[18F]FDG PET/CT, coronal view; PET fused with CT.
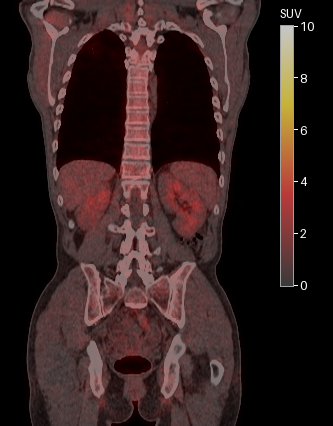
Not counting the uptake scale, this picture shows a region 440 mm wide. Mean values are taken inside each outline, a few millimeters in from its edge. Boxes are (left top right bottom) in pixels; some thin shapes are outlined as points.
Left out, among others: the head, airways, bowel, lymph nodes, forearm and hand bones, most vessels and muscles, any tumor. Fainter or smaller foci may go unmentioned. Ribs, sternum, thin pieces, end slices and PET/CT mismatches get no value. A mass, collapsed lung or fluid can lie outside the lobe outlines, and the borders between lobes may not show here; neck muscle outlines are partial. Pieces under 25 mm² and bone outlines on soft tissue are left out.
The plane lies in the back part of the trunk.
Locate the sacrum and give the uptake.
At (124 276 171 316) and (99 278 125 314); SUVmean 1.2.
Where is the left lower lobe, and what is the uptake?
At (151 58 219 175); SUVmean 0.4, well below the liver.
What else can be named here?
Left upper lobe: (156 32 204 68); SUVmean 0.4, well below the liver
Left scapula: outline 204,8 208,8 211,11 210,18 213,23 225,24 225,35 223,38 223,44 225,51 226,78 228,81 228,98 226,110 223,110 223,105 227,97 227,83 224,80 225,60 223,45 220,36 214,29 210,29 204,22 and (226 0 241 5); SUVmean 0.9
Left clavicle: (196 0 221 8); SUVmean 1.2
Vertebrae (parts of 18 levels): (138 0 142 5) and (138 9 142 14) and (138 19 145 25) and (132 21 162 37) and (121 23 129 31) and (129 36 138 44) and (146 38 153 46) and (128 49 150 65) and (127 66 147 80) and (126 81 147 95) and (126 96 147 108) and (125 111 148 125) and (124 126 148 142) and (122 143 148 159) and (121 161 150 177) and (121 180 148 198) and (143 203 147 215) and (120 205 129 215) and outline 124,220 129,221 129,226 134,233 131,236 128,250 125,247 126,233 113,232 109,228 110,223 120,227 and (136 221 154 250) and (120 240 124 252) and outline 145,240 150,254 148,256 146,252 143,255 145,262 142,271 135,256 129,259 127,269 124,269 122,259 132,250 142,253 and (153 248 159 254) and (116 261 131 279) and (137 261 151 279) and (157 266 162 271); SUVmean 1.8
Left hip bone: (160 334 184 397); SUVmean 0.9
Right gluteus maximus: (36 312 83 425); SUVmean 0.6
Right deep back muscles: (118 2 136 27); SUVmean 1.4
Left femur: (210 360 223 384); SUVmean 0.3
Spleen: (170 161 215 207); SUVmean 1.4, similar to the liver
Liver: (59 160 114 209); SUVmean 1.5
Left ilium: (166 261 194 327); SUVmean 1.3
Left kidney: (159 173 204 235); SUVmean 1.8, above the liver
Left psoas: (151 190 162 224)
Left ribs: (164 23 181 33) and (187 34 202 46) and (157 36 162 42) and (151 51 155 59) and (205 58 211 68) and (210 79 216 89) and (212 98 219 108) and (214 113 221 123) and (216 129 222 140) and (218 150 223 162) and (219 175 223 185) and (214 205 218 213)
Right hip bone: (87 342 103 397); SUVmean 0.9
Right psoas: (113 186 119 205)
Right ilium: (81 263 101 324); SUVmean 1.3
Right upper lobe: (68 30 125 85); SUVmean 0.6, well below the liver
Aorta: (149 75 157 112)
Right clavicle: (50 0 73 8); SUVmean 0.8
Right kidney: (75 190 108 228); SUVmean 2.0, above the liver
Right scapula: outline 44,21 50,23 59,32 65,26 68,26 67,31 59,35 53,45 49,73 49,91 53,98 52,104 48,98 48,71 52,39 and (31 0 48 18); SUVmean 0.8
Left deep back muscles: (144 0 161 25); SUVmean 1.1
Right gluteus medius: (50 266 84 327); SUVmean 0.7
Left gluteus medius: (186 270 223 352); SUVmean 0.8
Right ribs: (107 24 120 31) and (78 34 90 46) and (120 34 125 40) and (125 47 130 55) and (68 54 75 65) and (124 60 127 68) and (63 71 70 82) and (59 88 65 98) and (57 105 62 113) and (54 120 59 130) and (52 141 56 151) and (54 167 58 179) and (57 195 61 204) and (69 220 72 228)
Right lower lobe: (57 75 125 168); SUVmean 0.4, well below the liver
Left gluteus maximus: (188 390 219 425) and (213 323 230 361); SUVmean 0.5